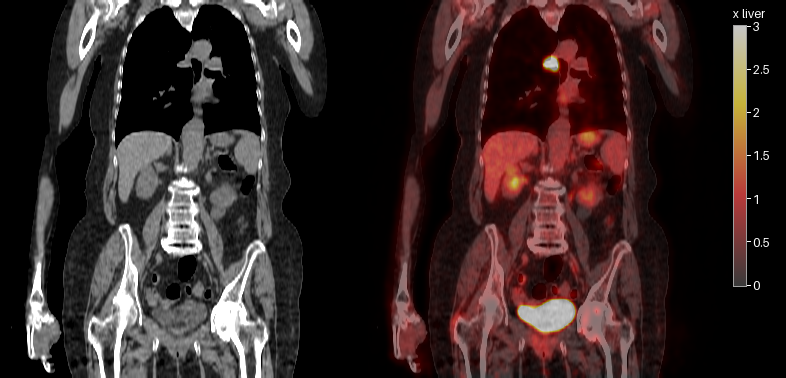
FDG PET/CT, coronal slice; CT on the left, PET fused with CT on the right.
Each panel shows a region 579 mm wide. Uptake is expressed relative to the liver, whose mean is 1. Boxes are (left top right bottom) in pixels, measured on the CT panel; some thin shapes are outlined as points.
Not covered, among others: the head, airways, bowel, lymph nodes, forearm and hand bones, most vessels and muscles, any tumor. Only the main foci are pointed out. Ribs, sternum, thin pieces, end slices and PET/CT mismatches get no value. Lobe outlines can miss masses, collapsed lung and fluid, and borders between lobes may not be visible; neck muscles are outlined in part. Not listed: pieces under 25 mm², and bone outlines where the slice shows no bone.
The plane lies in the middle of the trunk.
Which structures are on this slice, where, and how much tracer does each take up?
[{"structure": "left adrenal", "location": "(205 147 211 158)"}, {"structure": "right adrenal", "location": "(164 144 171 155)"}, {"structure": "bladder", "location": "(166 303 206 330)", "uptake": "peak above the display maximum of 3 x liver"}, {"structure": "left kidney", "location": "(210 187 236 208)", "uptake": "about 1.1 x liver"}, {"structure": "right kidney", "location": "(137 166 157 199)", "uptake": "about 1.5 x liver"}, {"structure": "liver", "location": "(117 131 170 202)", "uptake": "mean uptake on this slice 1.0 times the whole liver's mean"}, {"structure": "lower lobe of the left lung", "location": "(203 84 260 133)", "uptake": "about 0.3 x liver"}, {"structure": "lower lobe of the right lung", "location": "(115 66 192 146)", "uptake": "about 0.2 x liver"}, {"structure": "upper lobe of the left lung", "location": "(191 6 255 96)", "uptake": "about 0.2 x liver"}, {"structure": "upper lobe of the right lung", "location": "(122 6 190 86)", "uptake": "about 0.2 x liver"}, {"structure": "spleen", "location": "(234 128 258 174)", "uptake": "about 0.8 x liver"}, {"structure": "stomach with its contents", "location": "(210 131 233 146)", "uptake": "about 1.4 x liver"}, {"structure": "aorta", "location": "(182 119 203 168) and (193 41 211 58)", "uptake": "about 0.7 x liver"}, {"structure": "left iliac vein", "location": "(203 253 212 271)"}, {"structure": "pulmonary artery", "location": "(207 59 220 68)", "uptake": "about 0.7 x liver"}, {"structure": "left gluteus medius", "location": "(254 253 273 315)", "uptake": "about 0.3 x liver"}, {"structure": "right gluteus medius", "location": "(89 231 122 318)", "uptake": "about 0.4 x liver"}, {"structure": "left gluteus minimus", "location": "(244 275 255 315)"}, {"structure": "right gluteus minimus", "location": "outline 118,269 121,269 121,280 117,293 106,311 103,312 103,315 99,315 97,318 97,312 106,302 107,297 111,293 111,287 114,286"}, {"structure": "left iliopsoas muscle", "location": "outline 199,200 203,203 203,208 220,237 222,268 228,269 232,262 238,259 242,253 245,259 243,268 237,277 234,277 226,286 221,280 220,272 216,268 205,240", "uptake": "about 0.3 x liver"}, {"structure": "right iliopsoas muscle", "location": "(132 200 163 271)", "uptake": "about 0.4 x liver"}, {"structure": "left iliac bone and acetabulum", "location": "outline 254,241 260,241 263,244 264,252 259,252 256,258 253,259 253,265 244,281 240,299 244,306 245,315 239,315 238,311 224,311 217,325 218,330 212,330 211,316 214,306 218,305 226,287 242,271 248,247", "uptake": "about 0.4 x liver"}, {"structure": "left ischiopubic ramus", "location": "(193 341 200 355)"}, {"structure": "right iliac bone and acetabulum", "location": "(114 225 141 324)", "uptake": "about 0.5 x liver"}, {"structure": "right ischiopubic ramus", "location": "(153 337 158 349)"}, {"structure": "sacrum", "location": "(165 247 196 255)"}, {"structure": "left femur", "location": "(215 306 266 377)", "uptake": "about 0.3 x liver"}, {"structure": "right femur", "location": "(88 300 136 377)", "uptake": "about 0.3 x liver"}, {"structure": "left humerus", "location": "(287 19 299 52) and (278 3 283 8)", "uptake": "about 0.2 x liver"}, {"structure": "right humerus", "location": "outline 92,0 106,0 107,11 106,15 99,15 96,19 94,40 88,52 81,58 79,55 81,37 94,11", "uptake": "about 0.3 x liver"}, {"structure": "left scapula", "location": "(243 0 277 18)", "uptake": "about 0.4 x liver"}, {"structure": "right scapula", "location": "(104 0 127 21)", "uptake": "about 0.5 x liver"}, {"structure": "vertebrae (parts of six levels)", "location": "(161 0 180 5) and (190 0 207 5) and (178 12 193 27) and (178 181 189 186) and (169 187 195 208) and (168 209 195 224) and (164 225 199 246)", "uptake": "about 0.6 x liver"}, {"structure": "right ribs", "location": "(136 16 143 27) and (128 34 131 40) and (122 47 126 55) and (120 66 122 74) and (118 81 121 90) and (117 94 120 102) and (115 109 117 118) and (112 131 114 140) and (114 156 116 165)"}, {"structure": "left ribs", "location": "(232 12 239 18) and (245 25 249 33) and (249 37 252 46) and (251 53 255 61) and (256 72 259 80) and (256 91 260 99) and (258 106 261 115) and (262 128 264 140) and (259 159 261 165)"}]
Increased uptake in or close to the bladder lies at (152 300 209 330); peak above the display maximum of 3 x liver. On PET there is increased uptake at (146 178 151 186), in or next to the right kidney (up to 2.6 x liver).
There is a focus of increased uptake in the chest, near the midline, next to the upper lobe of the right lung and the lower lobe of the right lung (peak above the display maximum of 3 x liver), at (177 56 193 71).